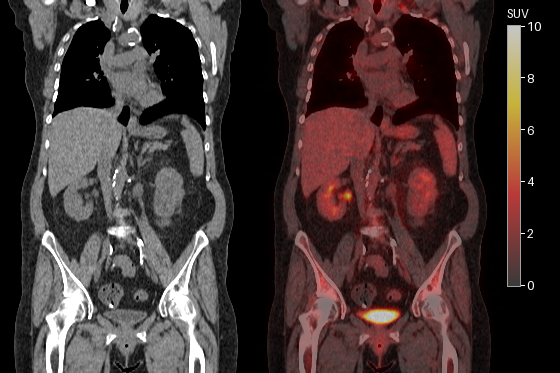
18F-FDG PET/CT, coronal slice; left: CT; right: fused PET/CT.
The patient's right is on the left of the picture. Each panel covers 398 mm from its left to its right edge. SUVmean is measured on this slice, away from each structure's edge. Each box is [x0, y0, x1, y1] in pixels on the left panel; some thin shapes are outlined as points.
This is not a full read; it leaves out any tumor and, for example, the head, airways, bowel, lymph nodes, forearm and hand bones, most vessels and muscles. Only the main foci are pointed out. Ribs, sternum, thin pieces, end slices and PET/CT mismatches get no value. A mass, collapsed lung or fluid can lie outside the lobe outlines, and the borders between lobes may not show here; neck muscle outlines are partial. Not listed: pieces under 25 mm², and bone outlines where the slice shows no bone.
The plane lies in the middle of the trunk.
Outlined structures:
- Left adrenal: [137, 154, 149, 166]
- Bladder: [103, 309, 145, 323]; peak above the display maximum of SUV 10
- Left kidney: [153, 167, 184, 216]; mean SUV 2.5, above the liver
- Right kidney: [63, 178, 92, 220]; mean SUV 2.9, above the liver
- Liver: [48, 107, 120, 196]; mean SUV 2.1
- Lower lobe of the left lung: [140, 88, 204, 128]; mean SUV 0.5, well below the liver
- Lower lobe of the right lung: [53, 86, 113, 115] and [120, 107, 127, 125]; mean SUV 0.5, well below the liver
- Middle lobe of the right lung: [59, 67, 106, 91]; mean SUV 0.6, well below the liver
- Upper lobe of the left lung: [140, 15, 202, 95]; mean SUV 0.5, well below the liver
- Upper lobe of the right lung: [60, 21, 109, 70]; mean SUV 0.5, well below the liver
- Pancreas: [143, 142, 158, 151]
- Spleen: [181, 118, 202, 175] and [168, 116, 178, 119]; mean SUV 2.4, similar to the liver
- Stomach with its contents: [131, 126, 166, 138]; mean SUV 2.5, above the liver
- Left lobe of the thyroid: [124, 2, 138, 20]; mean SUV 1.5, below the liver
- Right lobe of the thyroid: [110, 0, 121, 16]; mean SUV 1.4, below the liver
- Heart muscle: [140, 82, 162, 108]; mean SUV 1.5, below the liver
- Left atrium: [112, 69, 147, 98]; mean SUV 1.4, below the liver
- Right atrium: [111, 92, 120, 100]
- Left ventricle: [143, 90, 150, 98]
- Aorta: [112, 161, 127, 198] and [120, 32, 139, 46]; mean SUV 1.8, similar to the liver
- Left iliac artery: outline 137,236 142,242 145,254 152,267 144,258 140,258 140,249 137,245 137,240 135,239
- Right iliac artery: [95, 255, 105, 271]
- Left iliac vein: [124, 234, 134, 245] and [150, 270, 157, 282]
- Right iliac vein: [102, 236, 108, 254] and [93, 264, 100, 282]
- IVC: [97, 141, 116, 218] and [107, 99, 122, 132]; mean SUV 1.7, below the liver
- Portal or splenic vein: [157, 142, 167, 149]
- Pulmonary artery: [111, 47, 146, 66]; mean SUV 1.5, below the liver
- Left gluteus medius: [198, 247, 214, 303]; mean SUV 1.1
- Right gluteus medius: [32, 247, 50, 314]; mean SUV 0.8
- Left gluteus minimus: [189, 264, 202, 305]; mean SUV 0.8
- Right gluteus minimus: [48, 257, 61, 305]; mean SUV 0.9
- Left iliopsoas muscle: outline 140,219 144,219 155,232 170,262 176,260 182,249 189,242 193,244 188,260 167,284 163,284 148,260 142,239 142,231 140,230 and [184, 326, 189, 336]; mean SUV 0.9
- Right iliopsoas muscle: [60, 234, 98, 284]; mean SUV 0.8
- Left iliac bone and acetabulum: outline 200,229 207,243 197,253 190,266 188,282 186,283 186,288 188,289 186,297 175,297 172,301 168,301 165,306 166,314 161,316 158,310 160,298 171,281 178,275 182,266 189,260 196,234; mean SUV 2.0
- Left pubis: [135, 330, 145, 340]
- Right iliac bone and acetabulum: outline 46,231 51,232 63,263 66,264 87,292 92,304 90,318 88,318 86,308 84,310 75,301 64,299 64,285 60,266 48,247 42,243 42,238; mean SUV 1.9
- Right ischiopubic ramus: [106, 332, 115, 344]
- Right clavicle: [86, 0, 94, 5]
- Left femur: outline 178,296 188,296 194,307 195,316 192,321 192,333 203,354 203,372 189,372 189,326 185,321 175,316 173,318 168,312 171,300; mean SUV 1.0
- Right femur: [46, 298, 84, 372]; mean SUV 1.2
- Right humerus: [43, 0, 53, 3]
- Left scapula: [211, 41, 215, 74]
- Vertebra: [118, 231, 122, 235]
- Right ribs: [86, 17, 96, 21] and [74, 24, 80, 29] and [62, 36, 68, 40] and [58, 49, 62, 55] and [54, 64, 59, 70] and [54, 79, 58, 89] and [53, 92, 56, 102] and [46, 114, 50, 123] and [46, 139, 47, 147]
- Left ribs: [157, 13, 167, 16] and [176, 21, 184, 23] and [189, 26, 194, 33] and [195, 39, 200, 48] and [200, 56, 203, 63] and [201, 71, 206, 80] and [203, 92, 206, 102] and [205, 116, 208, 125] and [205, 142, 208, 149] and [206, 172, 209, 179]
Increased uptake in or close to the left kidney lies at [170, 176, 174, 179]; SUV up to 4.3 here. Increased uptake in or close to the right kidney lies at [71, 184, 80, 196], [80, 208, 83, 211] and [88, 193, 97, 200]; highest among them: SUV up to 7.3 here.
Focal uptake in the lower neck, left of the midline, at [147, 6, 152, 10]: SUV up to 3.7 here.